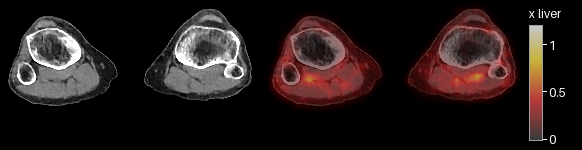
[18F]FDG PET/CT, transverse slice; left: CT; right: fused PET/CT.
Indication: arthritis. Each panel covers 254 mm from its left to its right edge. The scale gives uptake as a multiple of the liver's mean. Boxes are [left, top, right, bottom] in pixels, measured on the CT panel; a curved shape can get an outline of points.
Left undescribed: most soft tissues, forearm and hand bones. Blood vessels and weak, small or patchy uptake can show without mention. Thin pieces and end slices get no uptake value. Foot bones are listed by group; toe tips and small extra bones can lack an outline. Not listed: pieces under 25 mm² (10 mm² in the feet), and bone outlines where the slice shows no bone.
Knee region.
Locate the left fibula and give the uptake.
At [224, 62, 244, 78]; mean uptake 0.1 times the liver's.
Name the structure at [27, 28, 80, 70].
Right tibia, mean uptake 0.1 times the liver's.
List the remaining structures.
Left tibia: [176, 25, 240, 69]; mean uptake 0.1 times the liver's
Right fibula: [18, 65, 35, 84]; mean uptake 0.1 times the liver's